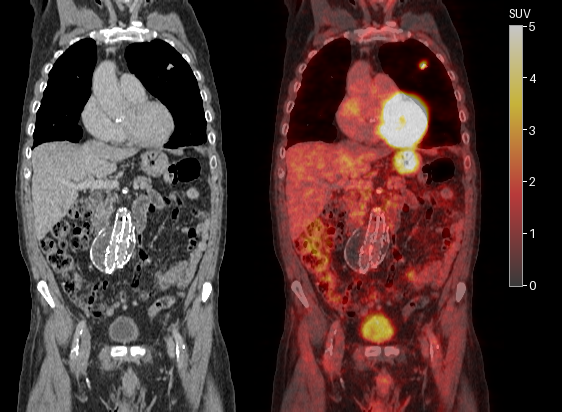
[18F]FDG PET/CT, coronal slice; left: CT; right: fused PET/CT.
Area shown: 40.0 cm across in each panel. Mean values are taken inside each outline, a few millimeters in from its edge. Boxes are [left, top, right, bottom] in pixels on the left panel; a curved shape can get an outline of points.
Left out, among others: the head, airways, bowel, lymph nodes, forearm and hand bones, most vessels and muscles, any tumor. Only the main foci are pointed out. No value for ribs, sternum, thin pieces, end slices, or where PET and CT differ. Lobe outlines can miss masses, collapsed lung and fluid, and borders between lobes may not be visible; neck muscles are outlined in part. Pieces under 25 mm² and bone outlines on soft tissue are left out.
The plane lies in the middle of the trunk.
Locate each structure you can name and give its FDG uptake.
Urinary bladder [109, 316, 137, 342]: peak SUV 4.3 in this picture. Liver, [31, 142, 137, 239], SUVmean 1.8. Left lower lobe: [164, 133, 206, 147]. Right lower lobe at [67, 133, 81, 141]. Right middle lobe, [33, 96, 88, 145], SUVmean 0.4. The left upper lobe is at [126, 39, 205, 141], SUVmean 0.3. The right upper lobe is at [43, 39, 95, 96], SUVmean 0.3. The pancreas is at [100, 191, 114, 216] and [136, 176, 151, 188], SUVmean 2.0. The stomach is at [140, 152, 167, 177], SUVmean 4.2. The myocardium is at outline 141,101 161,101 171,110 174,116 175,130 172,136 162,145 138,147 130,143 124,136 121,124 130,125 133,134 145,142 162,139 168,130 169,120 162,108 150,106 138,113 134,113 131,107 134,103 140,103, above SUV 5, the top of the scale. Right atrium, [81, 96, 118, 141], SUVmean 1.6. The left ventricle is at [122, 107, 168, 141], above SUV 5, the top of the scale. Right ventricle at [116, 125, 125, 141]. Aorta, [93, 206, 132, 269] and [93, 62, 123, 115], SUVmean 1.2. The left external iliac or femoral artery is at [171, 328, 184, 357], SUVmean 1.6. Right external iliac or femoral artery outline 80,320 85,320 85,325 78,335 77,353 72,364 70,350 72,349 74,333: SUVmean 1.3. The right common iliac artery is at [107, 268, 112, 272]. Left external iliac or femoral vein: [166, 335, 173, 357]. The right external iliac or femoral vein is at [77, 328, 89, 366], SUVmean 1.1. The portal and splenic vein is at [62, 178, 118, 188] and [133, 184, 137, 188], SUVmean 1.6. Pulmonary artery [119, 73, 144, 102]: SUVmean 1.6. The left iliopsoas is at [185, 298, 203, 334], SUVmean 1.1. The right iliopsoas is at [53, 303, 74, 344], SUVmean 0.8. Left ilium [201, 281, 210, 301]: SUVmean 0.6. The left pubic bone near the pubic tubercle is at [131, 346, 144, 355]. Right ilium [37, 281, 53, 306]: SUVmean 0.7. The right pubic bone near the pubic tubercle is at [110, 346, 125, 357], SUVmean 1.0. The left clavicle is at [133, 22, 140, 25]. Sternum: [105, 26, 142, 42]. Right ribs: [89, 32, 94, 36] and [70, 37, 78, 44] and [54, 51, 61, 57] and [45, 64, 51, 72] and [40, 82, 45, 91] and [32, 101, 39, 111] and [28, 124, 33, 134] and [25, 148, 30, 158] and [23, 169, 29, 177]. Left ribs: [153, 32, 155, 36] and [166, 39, 173, 46] and [183, 54, 189, 63] and [194, 71, 199, 80] and [200, 90, 206, 100] and [205, 110, 210, 121] and [209, 133, 214, 143] and [210, 155, 215, 166].
Increased uptake in or close to the urinary bladder lies at [122, 320, 124, 323]; peak SUV 4.3 in this picture.
Focal uptake in the left lung field, in or next to the left upper lobe, at [165, 62, 171, 68]: peak SUV 4.8 in this picture.